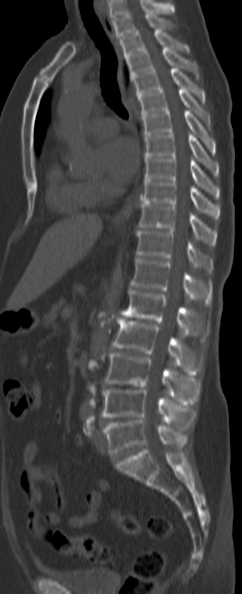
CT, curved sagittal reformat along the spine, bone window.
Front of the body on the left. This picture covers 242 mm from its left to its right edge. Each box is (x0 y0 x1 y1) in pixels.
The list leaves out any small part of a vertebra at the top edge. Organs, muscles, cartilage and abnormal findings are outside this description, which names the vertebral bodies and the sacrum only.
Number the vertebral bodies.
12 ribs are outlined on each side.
Numbering runs down from C1 and counts 12 vertebrae as thoracic, with or without ribs. That leaves six lumbar vertebrae above the sacrum. Other ways of numbering can give other names.
Vertebral levels from the top down:
T1: (109 0 127 15) (cut by the top edge)
T2: (114 17 133 33)
T3: (121 35 141 54)
T4: (128 54 149 72)
T5: (134 72 158 92)
T6: (140 93 166 113)
T7: (144 114 171 134)
T8: (145 135 175 155)
T9: (145 159 175 179)
T10: (143 183 175 203)
T11: (141 204 175 227)
T12: (137 231 172 255)
L1: (134 261 169 287)
L2: (128 291 164 318)
L3: (116 321 156 350)
L4: (107 354 149 383)
L5: (103 390 144 416)
L6: (105 420 144 452)
Sacrum and coccyx: (116 447 210 581)